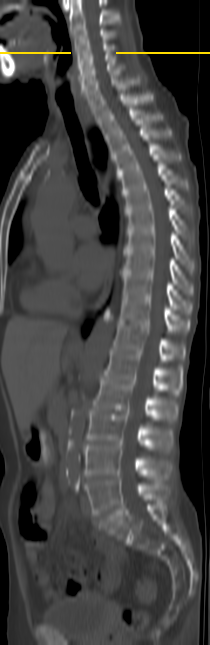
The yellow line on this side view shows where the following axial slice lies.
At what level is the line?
The line runs through the body of C4.
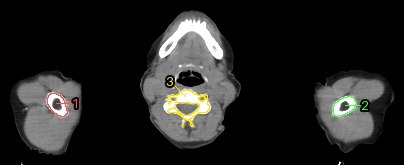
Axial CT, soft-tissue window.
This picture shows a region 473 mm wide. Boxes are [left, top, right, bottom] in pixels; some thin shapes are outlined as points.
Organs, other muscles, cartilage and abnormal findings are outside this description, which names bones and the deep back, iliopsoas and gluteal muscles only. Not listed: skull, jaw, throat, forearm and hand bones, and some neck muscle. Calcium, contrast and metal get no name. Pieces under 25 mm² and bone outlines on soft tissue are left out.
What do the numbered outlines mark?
1: right humerus
2: left humerus
3: C4 vertebra
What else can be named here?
Part of C5: [164, 102, 173, 110]